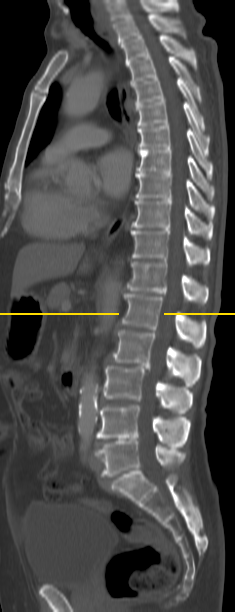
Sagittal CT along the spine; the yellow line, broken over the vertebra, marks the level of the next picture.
The line runs through the body of L1.
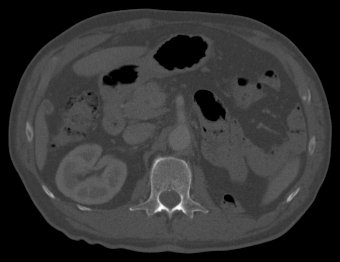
Axial CT, bone window.
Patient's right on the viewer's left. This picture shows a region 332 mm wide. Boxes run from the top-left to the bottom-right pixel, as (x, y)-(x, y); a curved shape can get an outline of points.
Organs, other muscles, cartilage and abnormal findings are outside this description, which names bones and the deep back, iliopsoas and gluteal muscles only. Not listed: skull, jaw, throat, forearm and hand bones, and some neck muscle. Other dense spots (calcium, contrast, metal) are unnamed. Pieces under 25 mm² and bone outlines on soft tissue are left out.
L1: (131, 156)-(208, 217). Left rib 10: (309, 136)-(314, 154). The left rib 11 is at (288, 187)-(299, 200). The right rib 10 is at (26, 121)-(33, 140). Right rib 11: (41, 185)-(53, 197). Right rib 12: (77, 205)-(90, 209). The left paraspinal muscles are at (174, 212)-(250, 240). Right paraspinal muscles at (81, 213)-(165, 237). The left psoas muscle is at (195, 168)-(207, 197). The right psoas muscle is at (135, 178)-(143, 195).